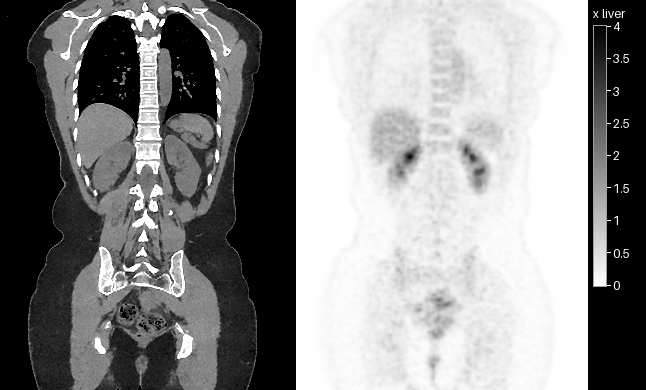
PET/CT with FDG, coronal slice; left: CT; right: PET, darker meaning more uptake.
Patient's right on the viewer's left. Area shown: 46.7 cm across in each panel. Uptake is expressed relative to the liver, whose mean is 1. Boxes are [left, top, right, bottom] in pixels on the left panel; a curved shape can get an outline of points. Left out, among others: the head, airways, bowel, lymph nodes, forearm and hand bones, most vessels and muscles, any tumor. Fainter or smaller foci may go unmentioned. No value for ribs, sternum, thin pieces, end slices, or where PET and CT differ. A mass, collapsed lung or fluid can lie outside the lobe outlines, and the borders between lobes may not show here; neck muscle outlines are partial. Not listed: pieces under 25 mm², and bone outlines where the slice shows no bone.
The plane lies in the back part of the trunk.
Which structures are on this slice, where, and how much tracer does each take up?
Anatomy and uptake:
Left kidney: [165, 134, 201, 195]; mean uptake 1.1 times the liver's
Right kidney: [93, 140, 130, 191]; mean uptake 1.5 times the liver's
Liver: [77, 101, 131, 168]; here 1.0 times the whole liver's mean
Left lower lobe: [159, 36, 216, 119]; mean uptake 0.3 times the liver's
Right lower lobe: [77, 49, 138, 123]; mean uptake 0.3 times the liver's
Left upper lobe: [161, 12, 213, 70]; mean uptake 0.2 times the liver's
Right upper lobe: [79, 15, 135, 73]; mean uptake 0.2 times the liver's
Pancreas: [186, 136, 201, 145]
Spleen: [174, 112, 213, 139] and [182, 134, 187, 138]; mean uptake 0.6 times the liver's
Stomach: [169, 119, 175, 126]
Aorta: [158, 47, 171, 106]; mean uptake 0.8 times the liver's
Left deep back muscles: [148, 206, 182, 260] and [147, 0, 163, 13]; mean uptake 0.2 times the liver's
Right deep back muscles: [100, 207, 138, 264] and [122, 0, 141, 15]; mean uptake 0.3 times the liver's
Left gluteus maximus: [177, 270, 216, 389]; mean uptake 0.3 times the liver's
Right gluteus maximus: [71, 265, 109, 389]; mean uptake 0.3 times the liver's
Left gluteus medius: [183, 257, 195, 285]; mean uptake 0.3 times the liver's
Right gluteus medius: [91, 254, 99, 285]; mean uptake 0.3 times the liver's
Left psoas: [161, 169, 169, 186]
Right psoas: [126, 172, 132, 185]
Left ilium: [169, 250, 183, 296]; mean uptake 0.6 times the liver's
Left ischium: [178, 334, 191, 358] and [175, 322, 181, 331]; mean uptake 0.5 times the liver's
Right ilium: [98, 246, 113, 294]; mean uptake 0.7 times the liver's
Right ischium: [95, 337, 104, 353]
Sacrum: [130, 272, 171, 294] and [112, 272, 127, 290] and [143, 261, 157, 273] and [123, 264, 140, 271]; mean uptake 0.5 times the liver's
Left scapula: outline 193,7 206,7 203,14 205,18 220,31 224,44 229,47 229,53 224,54 223,41 219,32 213,25 209,24 201,14 196,13 193,10
Right scapula: outline 98,9 96,15 88,16 80,21 71,34 67,58 63,58 60,52 67,49 69,36 77,24 77,19 73,15 65,15 63,12 70,10 76,15 85,16 91,15
Vertebrae (parts of 16 levels): [142, 2, 146, 10] and [159, 6, 163, 13] and [126, 10, 133, 18] and [135, 12, 156, 23] and [150, 20, 158, 28] and [136, 21, 142, 30] and [138, 36, 157, 50] and [139, 52, 156, 65] and [140, 66, 156, 79] and [140, 81, 157, 93] and [139, 95, 157, 106] and [137, 109, 158, 121] and [135, 125, 160, 139] and [135, 142, 160, 159] and [136, 161, 158, 174] and [129, 184, 143, 209] and outline 154,185 160,187 162,193 157,193 150,197 152,201 151,210 148,206 150,200 149,196 and [133, 201, 138, 209] and [153, 201, 157, 210] and [134, 210, 154, 226] and [138, 230, 146, 241] and [137, 247, 146, 255]; mean uptake 0.6 times the liver's
Right ribs: [111, 11, 126, 16] and [89, 17, 104, 30] and [131, 24, 135, 29] and [136, 35, 138, 43] and [81, 40, 86, 53] and [75, 60, 80, 73] and [73, 79, 77, 89] and [73, 94, 76, 104] and [75, 107, 78, 120] and [74, 127, 76, 140] and [77, 154, 80, 164] and [84, 175, 88, 184] and [94, 190, 96, 194]
Left ribs: [170, 7, 191, 16] and [158, 19, 163, 25] and [200, 29, 209, 39] and [157, 34, 160, 41] and [210, 49, 215, 60] and [214, 69, 219, 80] and [216, 87, 220, 99] and [217, 104, 219, 116] and [216, 124, 219, 136] and [215, 149, 218, 161] and [208, 174, 210, 184]
Increased uptake in or close to the left kidney lies at [167, 146, 180, 161] and [178, 167, 187, 175]; brightest of these: peak uptake 3.1 times the liver's mean. On PET there is increased uptake at [101, 164, 103, 168], [102, 170, 106, 174] and [107, 147, 120, 163], in or next to the right kidney (brightest of these: peak uptake 3.9 times the liver's mean).